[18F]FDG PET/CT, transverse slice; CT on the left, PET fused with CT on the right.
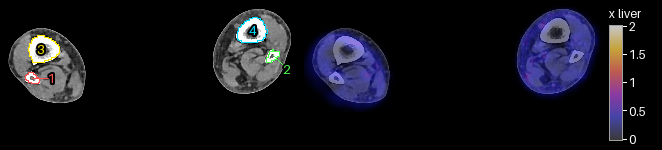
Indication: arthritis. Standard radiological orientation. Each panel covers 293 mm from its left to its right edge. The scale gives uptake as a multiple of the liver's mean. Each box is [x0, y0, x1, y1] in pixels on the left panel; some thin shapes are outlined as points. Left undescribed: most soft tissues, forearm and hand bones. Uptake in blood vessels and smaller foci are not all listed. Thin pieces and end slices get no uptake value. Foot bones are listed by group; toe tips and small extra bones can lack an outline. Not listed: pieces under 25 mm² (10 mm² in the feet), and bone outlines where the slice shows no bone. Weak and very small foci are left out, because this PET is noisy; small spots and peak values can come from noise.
Lower legs.
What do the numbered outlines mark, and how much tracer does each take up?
1: right fibula
2: left fibula
3: right tibia, about 0.2 x liver
4: left tibia, about 0.1 x liver